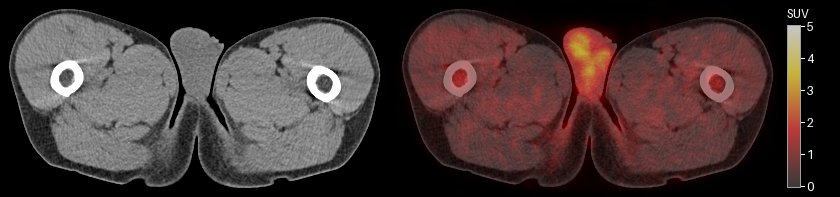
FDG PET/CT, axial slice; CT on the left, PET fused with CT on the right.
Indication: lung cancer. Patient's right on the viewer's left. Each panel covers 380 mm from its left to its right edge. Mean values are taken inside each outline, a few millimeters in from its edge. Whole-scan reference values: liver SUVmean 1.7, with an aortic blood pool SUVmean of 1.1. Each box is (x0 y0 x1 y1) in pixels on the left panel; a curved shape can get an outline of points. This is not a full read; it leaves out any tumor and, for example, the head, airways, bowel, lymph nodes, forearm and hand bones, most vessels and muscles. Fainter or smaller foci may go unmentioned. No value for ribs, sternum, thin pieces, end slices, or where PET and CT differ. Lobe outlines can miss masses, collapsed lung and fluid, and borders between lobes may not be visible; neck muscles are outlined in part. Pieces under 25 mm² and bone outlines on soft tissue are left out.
Level of the upper thighs, below the pelvic bones.
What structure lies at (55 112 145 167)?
Right gluteus maximus, SUVmean 0.6.
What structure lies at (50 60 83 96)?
Right femur, SUVmean 1.1.
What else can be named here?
Left gluteus maximus: (252 112 339 167); SUVmean 0.5
Left femur: (307 65 340 101); SUVmean 1.0